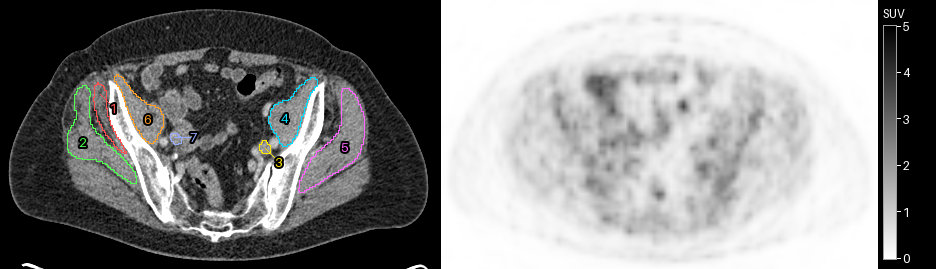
PET/CT with FDG, axial slice; left: CT; right: PET, darker meaning more uptake.
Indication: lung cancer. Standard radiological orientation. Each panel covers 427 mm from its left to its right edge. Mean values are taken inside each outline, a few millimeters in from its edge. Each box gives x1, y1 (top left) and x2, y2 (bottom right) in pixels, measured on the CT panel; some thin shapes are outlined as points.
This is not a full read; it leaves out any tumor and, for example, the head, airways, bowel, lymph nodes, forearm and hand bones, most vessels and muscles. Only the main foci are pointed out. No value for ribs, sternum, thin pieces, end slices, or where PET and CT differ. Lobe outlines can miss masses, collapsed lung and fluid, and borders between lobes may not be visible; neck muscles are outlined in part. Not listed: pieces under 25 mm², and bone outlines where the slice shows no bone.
Pelvic level.
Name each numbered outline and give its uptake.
1: right gluteus minimus, mean SUV 0.9
2: right gluteus medius, mean SUV 0.8
3: left iliac vein
4: left iliopsoas muscle, mean SUV 1.2
5: left gluteus medius, mean SUV 0.9
6: right iliopsoas muscle, mean SUV 1.2
7: right iliac vein
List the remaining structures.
Left iliac artery: x1=270 y1=137 x2=278 y2=147
Right iliac artery: x1=159 y1=137 x2=167 y2=144
Left gluteus maximus: outline 358,164 367,167 366,183 360,190 303,223 288,226 291,213 301,202; mean SUV 0.6
Right gluteus maximus: outline 74,157 106,171 143,202 166,227 137,220 77,186 68,172 68,159; mean SUV 0.8
Left gluteus minimus: x1=321 y1=85 x2=341 y2=144; mean SUV 0.8
Left iliac bone: outline 322,82 320,133 301,162 286,215 277,227 267,229 271,170 298,135 311,93; mean SUV 1.8
Right iliac bone: outline 110,80 120,90 132,126 157,154 161,166 166,168 169,179 166,221 156,215 145,198 136,165 111,124; mean SUV 1.7
Sacrum: outline 267,168 269,215 266,223 259,223 247,232 221,235 213,241 198,229 182,229 168,220 171,176 177,177 182,203 194,213 212,211 240,217 247,210 248,197; mean SUV 1.1